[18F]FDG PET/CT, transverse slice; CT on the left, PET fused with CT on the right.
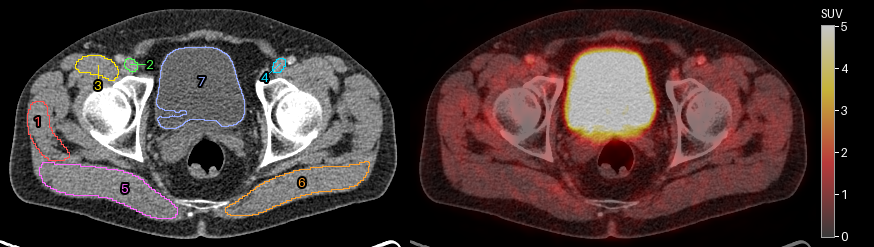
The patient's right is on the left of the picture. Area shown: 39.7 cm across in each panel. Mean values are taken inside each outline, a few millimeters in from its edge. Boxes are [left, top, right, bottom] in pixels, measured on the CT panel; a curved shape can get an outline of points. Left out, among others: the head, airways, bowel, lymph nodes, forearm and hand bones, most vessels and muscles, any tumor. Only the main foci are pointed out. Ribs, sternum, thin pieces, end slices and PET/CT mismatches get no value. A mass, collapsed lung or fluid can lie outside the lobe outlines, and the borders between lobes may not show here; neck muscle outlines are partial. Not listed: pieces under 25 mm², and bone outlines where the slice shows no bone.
The slice passes through the pelvis.
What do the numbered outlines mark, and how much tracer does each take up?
1: right gluteus medius, SUVmean 0.9
2: right external iliac or femoral vein
3: right iliopsoas, SUVmean 0.9
4: left external iliac or femoral vein
5: right gluteus maximus, SUVmean 0.7
6: left gluteus maximus, SUVmean 0.7
7: urinary bladder, peak above SUV 5, the top of the scale
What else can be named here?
Left external iliac or femoral artery: [287, 55, 295, 63]
Right external iliac or femoral artery: [115, 55, 123, 61]
Left gluteus medius: [326, 109, 377, 165]; SUVmean 0.8
Left gluteus minimus: outline 347,95 354,99 348,126 328,148 313,152 316,142 332,126 342,99; SUVmean 1.0
Right gluteus minimus: outline 59,102 63,102 67,117 74,125 97,142 97,148 76,145 62,134 56,121; SUVmean 1.1
Left iliopsoas: [284, 58, 334, 85]; SUVmean 0.9
Left hip bone around the acetabulum: [255, 78, 315, 166]; SUVmean 0.6
Right hip bone around the acetabulum: [95, 76, 152, 161]; SUVmean 0.7
Coccyx or lowest sacrum: [181, 199, 226, 208]
Left femur: [276, 90, 323, 136]; SUVmean 0.5
Right femur: [82, 86, 130, 134]; SUVmean 0.6